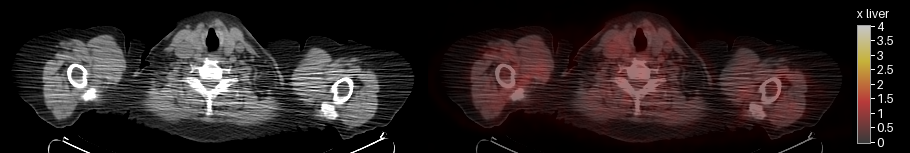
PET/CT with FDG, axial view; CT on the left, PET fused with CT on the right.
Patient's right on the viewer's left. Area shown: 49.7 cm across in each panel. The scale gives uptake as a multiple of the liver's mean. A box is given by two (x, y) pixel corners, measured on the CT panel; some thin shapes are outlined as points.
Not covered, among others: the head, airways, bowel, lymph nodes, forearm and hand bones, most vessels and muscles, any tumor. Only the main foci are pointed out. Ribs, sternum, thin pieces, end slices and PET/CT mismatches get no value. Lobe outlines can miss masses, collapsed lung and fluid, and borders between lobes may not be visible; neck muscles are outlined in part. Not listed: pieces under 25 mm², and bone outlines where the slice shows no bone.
The slice passes through the lower neck.
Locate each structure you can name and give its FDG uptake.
Left lobe of the thyroid: (225, 39)-(233, 54). The right lobe of the thyroid is at (194, 40)-(201, 50). Left paraspinal muscles (part), (215, 95)-(235, 115), about 0.5 x liver. Right paraspinal muscles (part), (178, 90)-(202, 112), about 0.4 x liver. Left humerus (332, 77)-(353, 103): about 0.5 x liver. Right humerus, (67, 63)-(86, 87), about 0.5 x liver. Left scapula: (324, 105)-(335, 116). Right scapula at (84, 89)-(94, 99). Cervical vertebrae (parts of two levels): (190, 60)-(229, 77) and outline (187, 77) (198, 80) (205, 89) (212, 88) (225, 79) (237, 80) (225, 91) (216, 94) (214, 99) (210, 99) (211, 112) (207, 113) (208, 99) (182, 80).